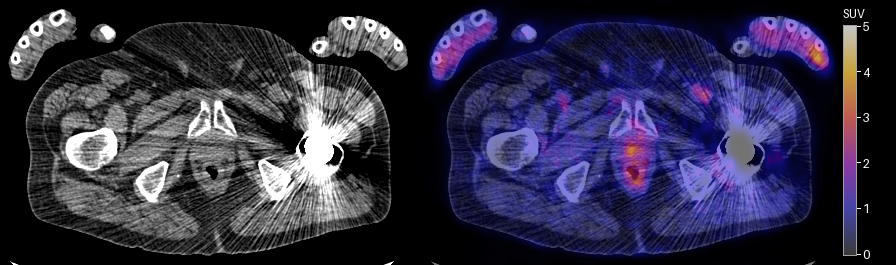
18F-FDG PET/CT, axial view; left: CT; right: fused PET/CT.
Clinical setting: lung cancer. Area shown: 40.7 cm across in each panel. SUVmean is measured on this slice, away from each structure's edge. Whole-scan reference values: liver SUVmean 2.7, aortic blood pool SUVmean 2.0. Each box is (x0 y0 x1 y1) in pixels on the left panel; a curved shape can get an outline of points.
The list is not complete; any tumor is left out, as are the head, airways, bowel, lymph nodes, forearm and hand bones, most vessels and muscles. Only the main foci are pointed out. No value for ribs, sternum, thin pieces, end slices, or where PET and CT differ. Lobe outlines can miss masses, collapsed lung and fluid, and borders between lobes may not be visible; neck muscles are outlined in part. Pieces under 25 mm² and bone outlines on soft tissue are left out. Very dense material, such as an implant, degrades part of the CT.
Pelvic level.
| Structure | Location | Uptake |
|---|---|---|
| left gluteus maximus | (234 197 362 234) | mean SUV 0.8 |
| right gluteus maximus | (57 177 196 237) | mean SUV 0.6 |
| right iliopsoas muscle | (106 106 125 128) | mean SUV 0.8 |
| left pelvic bone | (258 158 291 201) | mean SUV 0.9 |
| left body of the pubic bone | (214 100 236 136) | mean SUV 1.1 |
| right ischium | (137 161 168 202) | mean SUV 0.8 |
| right body of the pubic bone | (187 101 209 137) | mean SUV 1.0 |
| left femur | (295 126 337 176) | mean SUV 0.3 |
| right femur | (66 127 116 170) | mean SUV 0.7 |